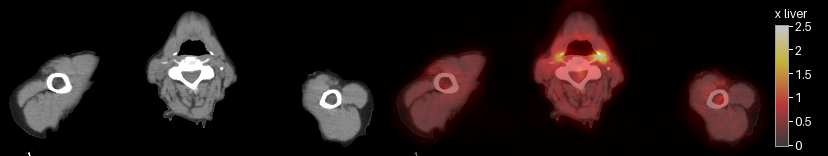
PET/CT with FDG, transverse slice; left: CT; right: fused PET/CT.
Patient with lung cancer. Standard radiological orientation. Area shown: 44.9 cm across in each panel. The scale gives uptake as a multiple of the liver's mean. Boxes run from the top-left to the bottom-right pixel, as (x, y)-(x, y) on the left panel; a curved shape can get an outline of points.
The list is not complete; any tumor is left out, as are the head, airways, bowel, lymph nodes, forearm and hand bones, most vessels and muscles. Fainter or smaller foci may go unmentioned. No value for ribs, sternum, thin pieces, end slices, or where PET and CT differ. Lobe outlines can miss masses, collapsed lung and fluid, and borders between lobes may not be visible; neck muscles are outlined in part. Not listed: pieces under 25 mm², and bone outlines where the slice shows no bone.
Middle of the neck.
Left humerus (320, 89)-(341, 107): mean uptake 0.7 times the liver's. The right humerus is at (46, 73)-(70, 92), mean uptake 0.5 times the liver's. Cervical vertebrae (parts of two levels) at (186, 57)-(195, 61) and (169, 60)-(213, 92).
There is a focus of increased uptake in the middle of the neck, left of the midline, in front of the spine (peak uptake 2.4 times the liver's mean), at (205, 51)-(220, 62).